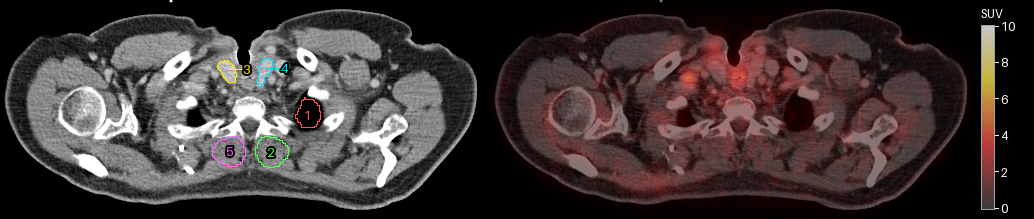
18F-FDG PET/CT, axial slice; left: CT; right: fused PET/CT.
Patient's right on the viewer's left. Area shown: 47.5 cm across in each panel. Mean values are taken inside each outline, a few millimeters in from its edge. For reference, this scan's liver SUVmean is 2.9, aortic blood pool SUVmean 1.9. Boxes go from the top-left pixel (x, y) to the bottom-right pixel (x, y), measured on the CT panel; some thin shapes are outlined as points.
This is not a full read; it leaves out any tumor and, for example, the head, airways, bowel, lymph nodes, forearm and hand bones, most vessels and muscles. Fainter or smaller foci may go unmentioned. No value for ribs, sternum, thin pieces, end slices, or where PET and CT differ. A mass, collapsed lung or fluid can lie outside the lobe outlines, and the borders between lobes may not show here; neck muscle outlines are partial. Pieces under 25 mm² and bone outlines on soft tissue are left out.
The slice passes through the thoracic inlet.
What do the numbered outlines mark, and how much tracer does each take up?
1: left upper lobe
2: left deep back muscles, SUVmean 0.9
3: right thyroid lobe, SUVmean 1.7, below the liver
4: left thyroid lobe, SUVmean 1.9, below the liver
5: right deep back muscles, SUVmean 1.0
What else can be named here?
Right upper lobe: (191, 113) to (200, 124)
Left clavicle: (297, 49) to (317, 71); SUVmean 0.9
Right clavicle: (162, 52) to (189, 82); SUVmean 0.7
Right humerus: (58, 87) to (106, 136); SUVmean 0.6
Left scapula: outline (393, 114) (402, 116) (407, 127) (389, 142) (388, 149) (396, 163) (384, 183) (378, 185) (377, 179) (385, 161) (381, 148) (369, 141) (354, 140) (354, 137) (362, 131) (379, 130); SUVmean 0.7
Right scapula: (93, 103) to (136, 138) and (72, 154) to (106, 175); SUVmean 0.8
Vertebrae (parts of two levels): (234, 96) to (265, 116) and (257, 117) to (283, 136) and (212, 119) to (240, 138); SUVmean 1.3
Right ribs: (177, 97) to (196, 109) and (169, 120) to (221, 138)
Left ribs: (308, 88) to (327, 99) and (323, 114) to (342, 130) and (274, 117) to (291, 131)
A focus of increased uptake lies in the lower neck or upper chest, right of the midline, at (194, 74) to (202, 81); peak SUV 4.7 in this picture. Focal uptake in the lower neck or upper chest, near the midline, next to the left thyroid lobe, at (250, 72) to (252, 80): peak SUV 4.2 in this picture.